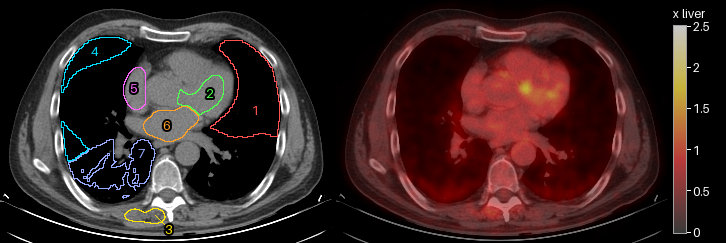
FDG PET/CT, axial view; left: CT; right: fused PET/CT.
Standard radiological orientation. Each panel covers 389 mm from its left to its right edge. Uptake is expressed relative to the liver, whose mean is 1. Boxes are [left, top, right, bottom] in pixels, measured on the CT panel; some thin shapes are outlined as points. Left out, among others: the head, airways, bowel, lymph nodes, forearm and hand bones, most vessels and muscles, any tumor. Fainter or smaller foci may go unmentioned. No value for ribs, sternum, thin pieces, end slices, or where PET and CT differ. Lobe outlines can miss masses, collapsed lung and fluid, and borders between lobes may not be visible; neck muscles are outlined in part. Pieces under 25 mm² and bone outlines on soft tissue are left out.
The slice passes through the chest.
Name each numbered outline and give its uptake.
1: left upper lobe, mean uptake 0.2 times the liver's
2: left ventricle, mean uptake 1.0 times the liver's
3: right deep back muscles, mean uptake 0.7 times the liver's
4: right upper lobe, mean uptake 0.2 times the liver's
5: right atrium, mean uptake 0.8 times the liver's
6: left atrium, mean uptake 0.8 times the liver's
7: right lower lobe, mean uptake 0.4 times the liver's
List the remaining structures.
Left lower lobe: [187, 128, 276, 188]; mean uptake 0.4 times the liver's
Right middle lobe: [60, 44, 140, 148]; mean uptake 0.3 times the liver's
Myocardium: [181, 64, 235, 119]; mean uptake 1.0 times the liver's
Right ventricle: [155, 50, 210, 83]; mean uptake 0.8 times the liver's
Aorta: [147, 78, 173, 105] and [175, 142, 199, 165]; mean uptake 0.8 times the liver's
Left deep back muscles: [175, 207, 210, 221]; mean uptake 0.5 times the liver's
Right scapula: [34, 159, 48, 172]
Sternum: [142, 27, 189, 41]
Vertebrae (parts of two levels): [152, 159, 181, 192] and [152, 199, 184, 210] and [167, 211, 172, 220]; mean uptake 0.7 times the liver's
Right ribs: [59, 47, 74, 66] and [50, 94, 59, 116] and [55, 132, 63, 156] and outline 64,177 71,179 90,201 90,205 98,210 86,207 69,189
Left ribs: [261, 48, 276, 66] and [280, 91, 288, 114] and [276, 133, 284, 155] and outline 271,176 273,176 272,179 264,192 253,202 243,207 243,205 250,201 250,195 262,181 266,177